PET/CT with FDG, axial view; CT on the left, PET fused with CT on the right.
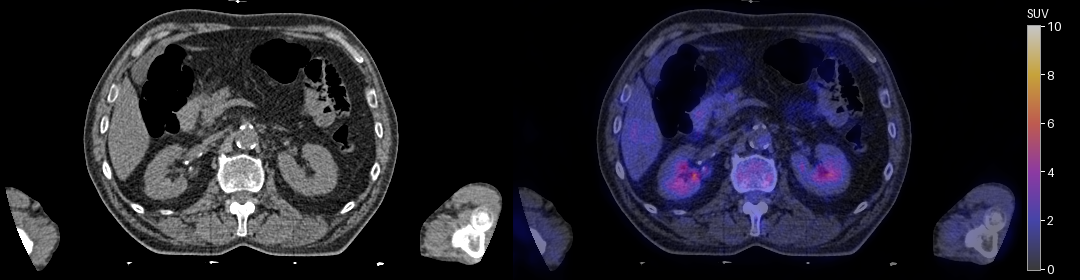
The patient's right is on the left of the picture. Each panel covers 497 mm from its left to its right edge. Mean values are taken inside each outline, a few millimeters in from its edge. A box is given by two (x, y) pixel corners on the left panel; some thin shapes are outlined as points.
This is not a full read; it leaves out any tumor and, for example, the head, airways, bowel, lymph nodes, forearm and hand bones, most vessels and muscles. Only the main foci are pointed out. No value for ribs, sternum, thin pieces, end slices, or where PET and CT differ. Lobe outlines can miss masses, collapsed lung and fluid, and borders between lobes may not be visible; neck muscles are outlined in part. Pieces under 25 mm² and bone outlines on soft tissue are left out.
Abdomen.
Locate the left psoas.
At (268, 175)-(273, 191).
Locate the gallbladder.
At (134, 69)-(143, 80).
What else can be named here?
Left kidney: (278, 143)-(336, 194); SUVmean 2.2, above the liver
Right kidney: (144, 144)-(187, 199); SUVmean 2.3, above the liver
Right humerus: (20, 230)-(29, 239)
Inferior vena cava: (206, 134)-(217, 142)
Left adrenal gland: (274, 126)-(283, 130)
Right deep back muscles: (163, 212)-(234, 242); SUVmean 0.6
Left deep back muscles: (249, 207)-(322, 243); SUVmean 0.7
Right psoas: (208, 180)-(216, 194)
Left ribs: (366, 89)-(376, 106) and (375, 123)-(382, 136) and (371, 163)-(379, 179) and (341, 201)-(353, 213)
Vertebra: (217, 155)-(263, 191) and (231, 203)-(253, 236); SUVmean 2.5
Portal and splenic vein: (214, 98)-(251, 114)
Pancreas: (201, 87)-(230, 126); SUVmean 1.6, similar to the liver
Aorta: (235, 127)-(257, 148); SUVmean 1.4, below the liver
Liver: (107, 80)-(148, 179); SUVmean 1.8
Right ribs: (107, 84)-(117, 100) and (101, 117)-(108, 131) and (103, 161)-(110, 177) and (132, 204)-(142, 211) and (161, 211)-(171, 214)
Increased uptake in or close to the left kidney lies at (308, 171)-(321, 178); peak SUV 4.6 in this picture. On PET there is increased uptake at (168, 165)-(173, 170) and (178, 172)-(185, 180), in or next to the right kidney (brightest of these: peak SUV 5.4 in this picture).